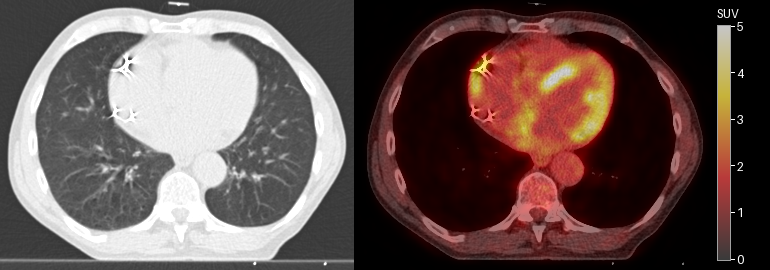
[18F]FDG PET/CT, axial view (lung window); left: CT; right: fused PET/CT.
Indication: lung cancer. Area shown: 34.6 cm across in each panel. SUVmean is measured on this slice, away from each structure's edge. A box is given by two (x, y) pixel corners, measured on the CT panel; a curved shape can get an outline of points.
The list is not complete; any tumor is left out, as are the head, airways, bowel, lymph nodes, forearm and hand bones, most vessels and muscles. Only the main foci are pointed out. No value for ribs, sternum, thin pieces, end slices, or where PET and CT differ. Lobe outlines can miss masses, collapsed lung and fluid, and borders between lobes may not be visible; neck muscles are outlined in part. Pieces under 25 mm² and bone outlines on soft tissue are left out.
The slice passes through the chest.
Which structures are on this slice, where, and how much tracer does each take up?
Anatomy and uptake:
- Left lower lobe: (205, 99)-(316, 226); SUVmean 0.3
- Right lower lobe: (39, 128)-(173, 230); SUVmean 0.4
- Right middle lobe: (36, 31)-(144, 144); SUVmean 0.3
- Left upper lobe: outline (216, 33) (247, 34) (281, 54) (309, 98) (280, 101) (253, 116) (259, 96) (256, 64) (229, 41) (213, 40) (211, 37); SUVmean 0.3
- Myocardium: outline (225, 50) (239, 51) (249, 57) (258, 71) (259, 83) (258, 98) (250, 120) (241, 132) (223, 140) (219, 134) (239, 118) (248, 98) (250, 77) (245, 67) (233, 58) (226, 58) (198, 83) (183, 83) (182, 79); SUVmean 3.6
- Left atrium: (153, 108)-(218, 150); SUVmean 2.0
- Right atrium: (110, 54)-(164, 130); SUVmean 1.9
- Left ventricle: (177, 59)-(249, 133); SUVmean 2.3
- Right ventricle: (150, 37)-(222, 80); SUVmean 1.8
- Aorta: (193, 153)-(225, 187); SUVmean 1.8
- Left deep back muscles: (186, 228)-(244, 249); SUVmean 0.8
- Right deep back muscles: (125, 228)-(175, 247); SUVmean 0.7
- Sternum: (151, 20)-(188, 32)
- Vertebrae (parts of two levels): (159, 173)-(201, 221) and (174, 225)-(187, 240); SUVmean 1.7
- Right ribs: (65, 31)-(84, 47) and (31, 87)-(42, 113) and (29, 131)-(36, 155) and (37, 170)-(47, 193) and (133, 206)-(160, 230) and outline (65, 218) (72, 219) (94, 236) (105, 236) (105, 240) (93, 241) (83, 237) (69, 227)
- Left ribs: (263, 36)-(278, 47) and (300, 73)-(315, 95) and (316, 114)-(322, 135) and (313, 153)-(319, 173) and (271, 198)-(304, 230) and outline (202, 205) (213, 217) (238, 228) (238, 230) (227, 231) (212, 228) (200, 213)